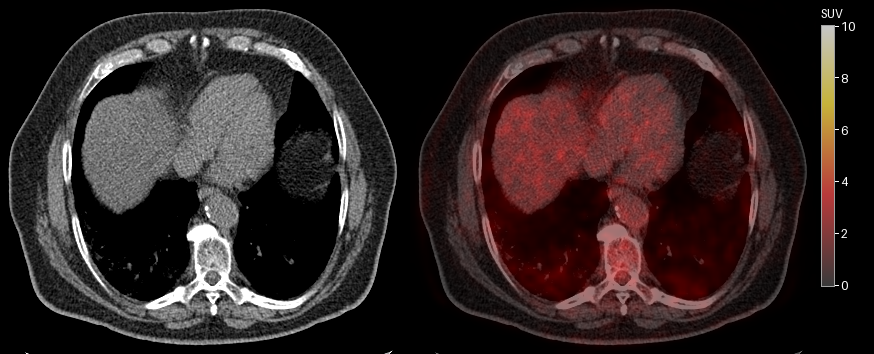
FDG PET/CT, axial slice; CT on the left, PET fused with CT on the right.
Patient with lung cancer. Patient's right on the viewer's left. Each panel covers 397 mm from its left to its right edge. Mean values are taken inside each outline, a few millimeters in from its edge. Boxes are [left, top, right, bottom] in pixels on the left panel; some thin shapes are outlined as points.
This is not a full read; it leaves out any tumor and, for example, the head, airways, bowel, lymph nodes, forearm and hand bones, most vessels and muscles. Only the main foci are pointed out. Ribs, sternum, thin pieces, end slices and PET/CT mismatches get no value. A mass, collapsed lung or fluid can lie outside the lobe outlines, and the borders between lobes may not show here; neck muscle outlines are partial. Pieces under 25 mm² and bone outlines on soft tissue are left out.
Lower chest and upper abdomen.
Anatomy and uptake:
- Liver: [84, 92, 172, 208]; SUVmean 2.2
- Left lower lobe: [233, 172, 339, 298] and [330, 129, 337, 158]; SUVmean 1.1
- Right lower lobe: [72, 176, 197, 271] and [146, 288, 162, 297] and [156, 268, 161, 275]; SUVmean 0.8
- Right middle lobe: outline 136,64 148,64 131,91 106,95 92,107 80,144 83,175 72,181 73,142 79,113 87,96 110,73; SUVmean 0.3
- Left upper lobe: [275, 73, 332, 148]; SUVmean 0.5
- Myocardium: [215, 89, 275, 178]; SUVmean 1.4
- Left atrium: [212, 164, 235, 181]
- Right atrium: [176, 132, 208, 163]; SUVmean 1.5
- Left ventricle: [223, 135, 255, 172]
- Right ventricle: [184, 75, 255, 143]; SUVmean 1.7
- Aorta: [206, 193, 239, 228]; SUVmean 2.0
- Inferior vena cava: [173, 150, 200, 177]
- Left deep back muscles: [218, 296, 263, 322]; SUVmean 0.8
- Right deep back muscles: [160, 296, 208, 318]; SUVmean 1.1
- Vertebrae (parts of three levels): [181, 234, 245, 303] and [207, 292, 219, 302] and [212, 306, 215, 314]; SUVmean 2.4
- Right ribs: [80, 75, 99, 99] and [64, 144, 71, 181] and outline 73,218 78,223 97,278 79,248 73,227 and [148, 288, 184, 307]
- Left ribs: [294, 61, 309, 77] and [333, 113, 345, 158] and [338, 190, 347, 231] and outline 239,284 255,296 269,300 290,302 305,298 302,302 288,307 265,306 251,302